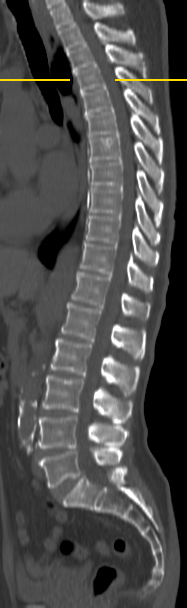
Sagittal CT along the spine; the yellow line, broken over the vertebra, marks the level of the next picture.
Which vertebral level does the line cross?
The line runs through the body of T4.
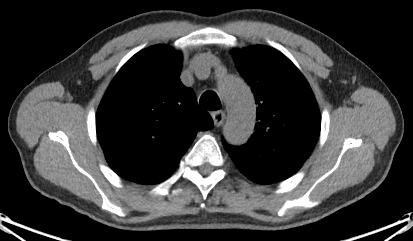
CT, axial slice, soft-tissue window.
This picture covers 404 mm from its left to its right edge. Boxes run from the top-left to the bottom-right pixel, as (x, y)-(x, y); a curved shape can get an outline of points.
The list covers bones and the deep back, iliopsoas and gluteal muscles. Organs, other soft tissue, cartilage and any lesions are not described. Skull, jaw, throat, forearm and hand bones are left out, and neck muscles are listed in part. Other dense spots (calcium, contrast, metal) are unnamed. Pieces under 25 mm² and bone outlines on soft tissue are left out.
T4 vertebra: (186, 135)-(221, 165) and (186, 171)-(223, 196). Left 2nd rib at (271, 43)-(300, 70). Left 3rd rib: (320, 113)-(328, 145). Left 4th rib: (276, 175)-(301, 192). The right 2nd rib is at (115, 47)-(141, 72). The right 3rd rib is at (88, 114)-(95, 144). Right 4th rib: (102, 167)-(121, 187). Right 5th rib: (155, 163)-(186, 193). Sternum: (180, 28)-(234, 46). Left scapula at outline (349, 138) (358, 139) (360, 143) (348, 148) (341, 155) (337, 166) (311, 190) (309, 197) (315, 204) (290, 206) (280, 214) (286, 201) (304, 195) (335, 165) (344, 142). The right scapula is at outline (56, 132) (62, 132) (66, 136) (76, 163) (91, 176) (108, 200) (121, 209) (122, 214) (102, 206) (101, 195) (92, 180) (75, 166) (67, 149) (50, 137) (50, 133). The left deep back muscles are at (209, 184)-(242, 207). Right deep back muscles at (169, 185)-(199, 207).